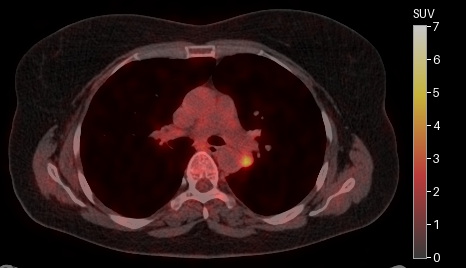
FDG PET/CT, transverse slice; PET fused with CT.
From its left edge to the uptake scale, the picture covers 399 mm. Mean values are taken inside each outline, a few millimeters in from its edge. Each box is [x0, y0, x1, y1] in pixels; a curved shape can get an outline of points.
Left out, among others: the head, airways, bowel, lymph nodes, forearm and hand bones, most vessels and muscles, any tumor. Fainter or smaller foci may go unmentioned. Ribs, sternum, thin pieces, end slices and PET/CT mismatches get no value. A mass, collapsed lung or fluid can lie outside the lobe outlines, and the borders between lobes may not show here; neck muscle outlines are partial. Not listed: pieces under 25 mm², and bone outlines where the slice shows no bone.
Thoracic level.
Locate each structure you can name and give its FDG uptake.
Anatomy and uptake:
- Lower lobe of the left lung: outline 228,176 249,195 278,212 262,214 249,208 229,185 226,178
- Lower lobe of the right lung: [94, 147, 193, 217]; mean SUV 0.4
- Upper lobe of the left lung: [214, 55, 325, 211]; mean SUV 0.4
- Upper lobe of the right lung: [80, 58, 215, 189]; mean SUV 0.4
- Aorta: [183, 86, 215, 115] and [217, 146, 244, 172]; mean SUV 1.6
- Pulmonary artery: [192, 95, 248, 149]; mean SUV 1.6
- Left paraspinal muscles: [209, 201, 239, 223]; mean SUV 0.6
- Right paraspinal muscles: [168, 201, 199, 223]; mean SUV 0.8
- Left scapula: [310, 179, 354, 214]
- Right scapula: [48, 164, 83, 205]
- Sternum: [185, 46, 215, 57]
- Vertebrae (parts of two levels): outline 199,152 207,153 215,163 218,170 216,188 233,199 231,208 218,197 208,198 205,202 186,198 179,208 172,208 172,201 189,188 188,164 and [203, 207, 207, 217]; mean SUV 2.0
- Right ribs: [109, 55, 135, 75] and [74, 127, 79, 155] and [79, 172, 93, 203] and [182, 178, 186, 186] and [111, 216, 152, 228]
- Left ribs: [262, 52, 290, 71] and [322, 112, 332, 140] and [316, 163, 327, 189] and [263, 206, 302, 223]